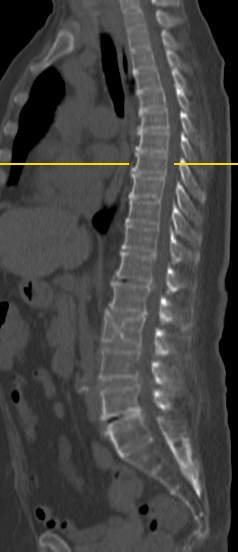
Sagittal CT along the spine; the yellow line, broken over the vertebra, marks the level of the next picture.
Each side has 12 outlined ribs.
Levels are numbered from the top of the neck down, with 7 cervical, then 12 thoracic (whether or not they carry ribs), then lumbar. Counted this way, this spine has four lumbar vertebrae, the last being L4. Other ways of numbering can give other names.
The line crosses the T8 vertebral body.
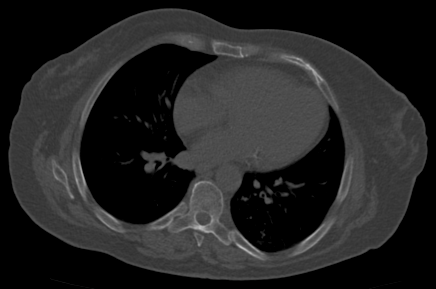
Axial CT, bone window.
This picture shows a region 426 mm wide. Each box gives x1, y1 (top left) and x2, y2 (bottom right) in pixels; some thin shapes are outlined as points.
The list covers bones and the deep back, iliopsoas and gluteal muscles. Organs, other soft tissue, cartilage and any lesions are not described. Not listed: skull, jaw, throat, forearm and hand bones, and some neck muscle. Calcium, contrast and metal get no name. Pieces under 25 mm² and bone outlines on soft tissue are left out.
Structures:
- Part of T7: x1=194 y1=232 x2=203 y2=244
- T8 vertebra: x1=169 y1=181 x2=231 y2=244
- Left 5th rib: x1=317 y1=76 x2=337 y2=112
- Left 6th rib: x1=337 y1=159 x2=351 y2=203
- Left 7th rib: outline 329,221 331,221 330,226 316,243 299,254 289,255 297,249 298,244
- Left 8th rib: outline 230,230 235,230 252,247 262,253 263,258 249,254 238,246 232,240
- Right 5th rib: outline 111,71 113,71 113,74 94,99 81,127 81,115 87,101 97,85
- Right 6th rib: x1=74 y1=153 x2=86 y2=200
- Right 7th rib: x1=97 y1=210 x2=125 y2=232
- Right 8th rib: outline 183,203 186,204 186,210 183,214 176,216 164,227 151,227 151,224 155,221
- Sternum: x1=212 y1=41 x2=246 y2=57
- Right scapula: x1=52 y1=161 x2=72 y2=197
- Left deep back muscles: x1=203 y1=236 x2=240 y2=261
- Right deep back muscles: x1=147 y1=232 x2=193 y2=252